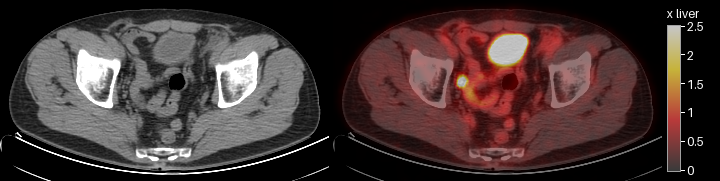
18F-FDG PET/CT, axial slice; left: CT; right: fused PET/CT.
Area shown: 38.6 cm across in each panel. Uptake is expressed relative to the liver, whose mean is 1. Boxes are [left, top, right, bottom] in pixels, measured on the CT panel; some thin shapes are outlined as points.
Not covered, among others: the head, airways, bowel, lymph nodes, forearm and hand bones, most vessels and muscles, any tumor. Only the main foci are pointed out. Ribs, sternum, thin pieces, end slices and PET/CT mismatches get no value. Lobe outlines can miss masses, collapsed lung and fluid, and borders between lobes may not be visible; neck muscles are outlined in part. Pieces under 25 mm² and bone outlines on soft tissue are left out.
The slice passes through the pelvis.
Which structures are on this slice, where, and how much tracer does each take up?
Bladder, [154, 32, 194, 63], peak above the display maximum of 2.5 x liver. Left external iliac or femoral artery at [215, 39, 228, 50]. Right external iliac or femoral artery at [106, 37, 115, 45]. The left external iliac or femoral vein is at [209, 49, 219, 65]. Right external iliac or femoral vein: [113, 43, 123, 57]. The left gluteus maximus is at [196, 110, 290, 156], about 0.2 x liver. The right gluteus maximus is at outline 40,101 81,111 120,131 127,139 133,155 125,156 83,136 48,125 40,117, about 0.3 x liver. Left gluteus medius [243, 61, 299, 114]: about 0.3 x liver. Right gluteus medius [27, 52, 63, 103]: about 0.3 x liver. Left gluteus minimus outline 269,57 277,58 272,84 256,101 243,105 256,88: about 0.3 x liver. The right gluteus minimus is at [56, 53, 84, 98], about 0.4 x liver. The left iliopsoas muscle is at [220, 36, 270, 61], about 0.3 x liver. Right iliopsoas muscle, [68, 31, 113, 58], about 0.3 x liver. Left iliac bone and acetabulum [216, 52, 257, 107]: about 0.3 x liver. The right iliac bone and acetabulum are at [76, 50, 119, 107], about 0.3 x liver. Sacrum: [136, 148, 190, 160].
Further areas of uptake in the abdomen or pelvis: [124, 76, 133, 86]; peak above the display maximum of 2.5 x liver.